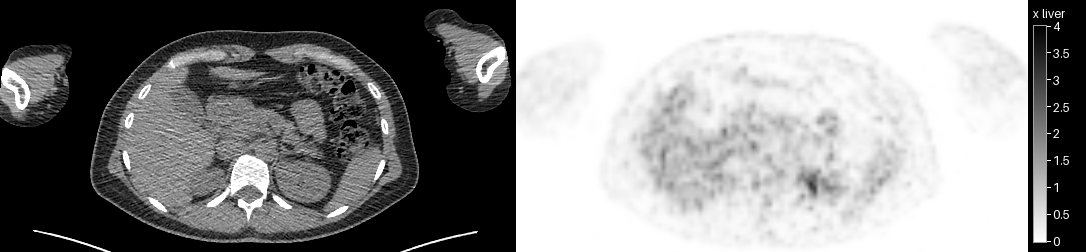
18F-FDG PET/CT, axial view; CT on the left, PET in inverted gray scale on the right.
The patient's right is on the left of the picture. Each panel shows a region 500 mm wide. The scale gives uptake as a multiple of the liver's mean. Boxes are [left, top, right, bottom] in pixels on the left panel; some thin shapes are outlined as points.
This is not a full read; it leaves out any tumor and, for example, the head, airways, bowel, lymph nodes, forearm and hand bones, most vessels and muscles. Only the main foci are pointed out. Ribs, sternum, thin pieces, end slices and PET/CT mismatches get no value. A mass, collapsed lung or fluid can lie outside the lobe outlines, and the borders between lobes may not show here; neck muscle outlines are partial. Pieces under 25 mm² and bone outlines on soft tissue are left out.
Abdominal level.
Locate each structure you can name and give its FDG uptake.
[{"structure": "left adrenal", "location": "[282, 147, 294, 155]"}, {"structure": "right adrenal", "location": "[219, 159, 228, 163]"}, {"structure": "gallbladder", "location": "[173, 88, 203, 124]", "uptake": "about 0.5 x liver"}, {"structure": "left kidney", "location": "[276, 161, 329, 201]", "uptake": "about 1.4 x liver"}, {"structure": "right kidney", "location": "[198, 171, 221, 193]"}, {"structure": "liver", "location": "[129, 65, 215, 206] and [209, 67, 264, 81]", "uptake": "mean uptake on this slice 1.0 times the whole liver's mean"}, {"structure": "pancreas", "location": "outline 256,108 269,108 283,116 294,125 305,142 323,151 323,157 298,152 284,140 278,125 269,121 261,121 244,135 230,132 236,118", "uptake": "about 0.7 x liver"}, {"structure": "spleen", "location": "[324, 144, 381, 210]", "uptake": "about 0.8 x liver"}, {"structure": "stomach with its contents", "location": "[222, 98, 255, 117]", "uptake": "about 0.8 x liver"}, {"structure": "aorta", "location": "[255, 139, 277, 161]", "uptake": "about 0.7 x liver"}, {"structure": "IVC", "location": "[216, 138, 243, 158]", "uptake": "about 1.1 x liver"}, {"structure": "portal or splenic vein", "location": "[272, 124, 280, 135]"}, {"structure": "left paraspinal muscles", "location": "[254, 206, 313, 232]", "uptake": "about 0.2 x liver"}, {"structure": "right paraspinal muscles", "location": "[186, 205, 243, 228]", "uptake": "about 0.2 x liver"}, {"structure": "left humerus", "location": "[476, 46, 504, 82]", "uptake": "about 0.3 x liver"}, {"structure": "right humerus", "location": "[2, 68, 30, 109]", "uptake": "about 0.3 x liver"}, {"structure": "vertebra", "location": "[231, 156, 268, 193] and [238, 199, 262, 219]", "uptake": "about 0.8 x liver"}, {"structure": "right ribs", "location": "[140, 85, 150, 98] and [126, 112, 133, 125] and [123, 151, 130, 167] and [206, 186, 230, 206] and [147, 197, 165, 210]"}, {"structure": "left ribs", "location": "[368, 83, 379, 96] and [381, 119, 387, 133] and [375, 160, 384, 179] and [273, 195, 291, 208] and [329, 206, 347, 216]"}]
On PET there is increased uptake at [289, 175, 300, 194], in or next to the left kidney (up to 3.1 x liver).